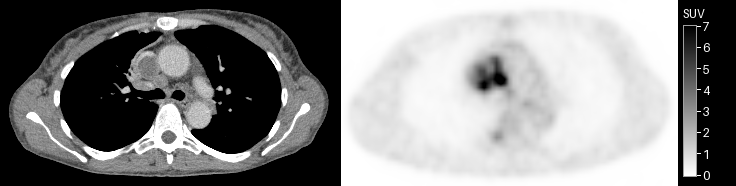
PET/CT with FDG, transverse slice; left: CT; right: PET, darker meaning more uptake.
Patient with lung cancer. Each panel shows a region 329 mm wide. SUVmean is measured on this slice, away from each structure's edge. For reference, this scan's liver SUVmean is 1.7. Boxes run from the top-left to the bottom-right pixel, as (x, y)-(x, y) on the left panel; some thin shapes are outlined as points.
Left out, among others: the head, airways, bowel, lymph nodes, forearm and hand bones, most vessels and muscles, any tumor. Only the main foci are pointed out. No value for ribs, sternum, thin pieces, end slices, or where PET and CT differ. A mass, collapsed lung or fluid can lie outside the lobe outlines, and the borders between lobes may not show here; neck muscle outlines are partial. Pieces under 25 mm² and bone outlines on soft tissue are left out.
Thoracic level.
Outlined structures:
Left lower lobe: (192, 120)-(262, 152)
Right lower lobe: (69, 106)-(155, 151); SUVmean 0.3, well below the liver
Left upper lobe: (176, 26)-(281, 135); SUVmean 0.3, well below the liver
Right upper lobe: (60, 30)-(153, 125); SUVmean 0.3, well below the liver
Aorta: (159, 44)-(188, 75) and (186, 101)-(211, 128); SUVmean 1.4, below the liver
Pulmonary artery: (192, 75)-(213, 100)
Left deep back muscles: (174, 150)-(205, 168); SUVmean 0.7
Right deep back muscles: (131, 149)-(165, 166); SUVmean 0.6
Left scapula: (263, 103)-(309, 153)
Right scapula: (27, 112)-(85, 161)
Sternum: (157, 17)-(178, 29)
Vertebrae (parts of two levels): outline (169, 104) (178, 110) (182, 137) (196, 144) (201, 151) (179, 146) (168, 152) (152, 146) (137, 152) (139, 144) (154, 137) (157, 115) and (168, 155)-(171, 163)
Right ribs: (62, 63)-(73, 77) and (54, 91)-(59, 105) and (62, 121)-(70, 136) and outline (152, 128) (151, 135) (146, 136) (128, 150) (106, 159) (99, 159) (85, 149) (86, 147) (104, 152) (119, 150) (137, 142)
Left ribs: (268, 53)-(279, 69) and (282, 89)-(285, 105) and (268, 122)-(278, 139) and outline (184, 125) (200, 143) (218, 152) (226, 154) (246, 152) (248, 155) (236, 161) (211, 155) (184, 134)
Focal uptake in the chest, right of the midline, next to the aorta, at (129, 55)-(169, 94): peak above SUV 7, the top of the scale.